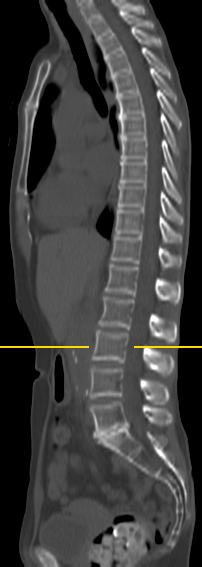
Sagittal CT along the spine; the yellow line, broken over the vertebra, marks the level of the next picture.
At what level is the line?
The slice is at L3.
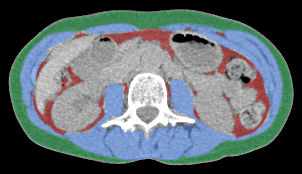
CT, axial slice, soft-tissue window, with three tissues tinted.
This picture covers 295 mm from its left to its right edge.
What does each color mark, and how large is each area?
Blue: skeletal muscle, 94 cm²
Red: visceral fat, 25 cm²
Green: subcutaneous fat, 63 cm²